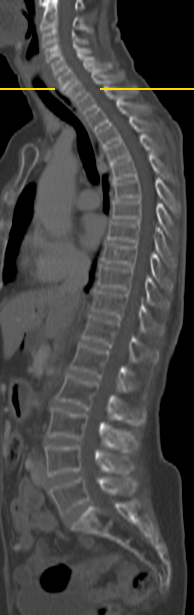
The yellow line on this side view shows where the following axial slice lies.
The line runs through the body of C7.
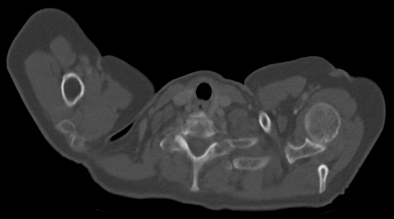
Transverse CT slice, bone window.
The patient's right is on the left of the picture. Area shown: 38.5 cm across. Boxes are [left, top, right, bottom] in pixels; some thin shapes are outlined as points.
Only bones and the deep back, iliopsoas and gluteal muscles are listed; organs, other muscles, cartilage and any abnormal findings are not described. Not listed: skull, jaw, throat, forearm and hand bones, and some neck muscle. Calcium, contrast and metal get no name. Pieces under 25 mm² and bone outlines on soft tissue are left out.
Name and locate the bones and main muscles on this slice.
| Structure | Location |
|---|---|
| part of C6 | [192, 111, 204, 116] |
| C7 vertebra | [164, 119, 217, 138] |
| part of T1 | outline 164,137 183,137 196,157 213,142 231,148 231,152 205,161 197,173 195,184 198,189 192,190 192,159 183,147 171,152 162,149 |
| part of T2 | [224, 162, 231, 169] |
| left 1st rib | [231, 137, 257, 147] |
| left 2nd rib | [234, 157, 269, 169] |
| left clavicle | [259, 113, 271, 134] |
| right clavicle | [70, 134, 75, 143] |
| left humerus | [304, 101, 340, 146] |
| right humerus | [61, 71, 84, 106] |
| left scapula | [284, 137, 326, 162] and [317, 164, 328, 191] |
| right scapula | [58, 120, 71, 132] |
| left deep back muscles | [202, 164, 228, 189] |
| right deep back muscles | [162, 154, 188, 180] |